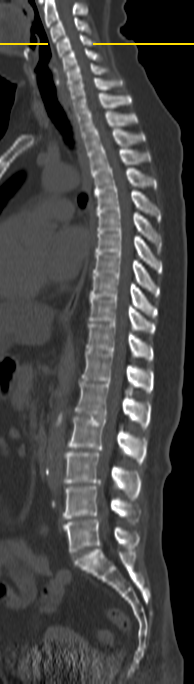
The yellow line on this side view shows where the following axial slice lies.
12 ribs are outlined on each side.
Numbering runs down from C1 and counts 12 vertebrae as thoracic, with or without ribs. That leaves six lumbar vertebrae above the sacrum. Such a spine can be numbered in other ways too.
The line runs through the body of C4.
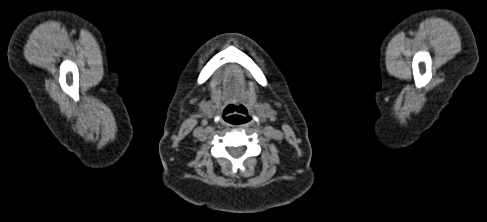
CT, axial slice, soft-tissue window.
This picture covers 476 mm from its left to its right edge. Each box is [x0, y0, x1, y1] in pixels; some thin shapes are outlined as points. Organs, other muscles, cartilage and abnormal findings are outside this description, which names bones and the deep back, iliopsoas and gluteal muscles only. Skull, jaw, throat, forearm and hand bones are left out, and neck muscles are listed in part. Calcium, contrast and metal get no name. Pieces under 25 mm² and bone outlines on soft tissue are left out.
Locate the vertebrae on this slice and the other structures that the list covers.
C4 vertebra at [212, 131, 259, 171]. Left humerus at [412, 50, 431, 87]. The right humerus is at [59, 59, 78, 100].